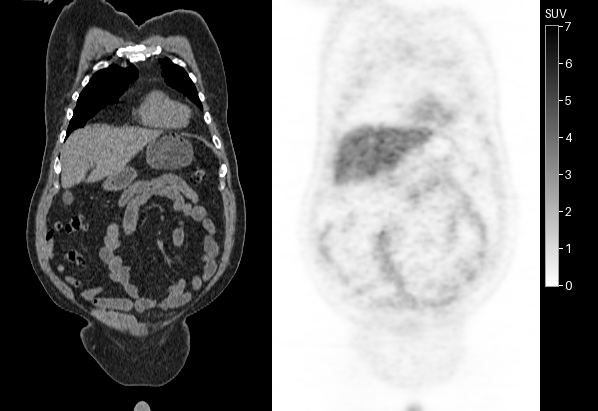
[18F]FDG PET/CT, coronal view; left: CT; right: PET, darker meaning more uptake.
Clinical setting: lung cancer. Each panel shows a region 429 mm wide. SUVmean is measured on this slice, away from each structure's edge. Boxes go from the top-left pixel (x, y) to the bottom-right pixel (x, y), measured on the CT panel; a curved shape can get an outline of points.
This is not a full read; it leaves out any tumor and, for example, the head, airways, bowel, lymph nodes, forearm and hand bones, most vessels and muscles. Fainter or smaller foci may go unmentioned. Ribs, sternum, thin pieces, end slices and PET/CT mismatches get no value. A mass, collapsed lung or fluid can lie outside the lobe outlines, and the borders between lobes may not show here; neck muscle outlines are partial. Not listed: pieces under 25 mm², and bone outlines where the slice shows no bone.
The plane lies in the front part of the trunk.
Gallbladder at (62, 191) to (72, 202). The liver is at (60, 126) to (160, 187), SUVmean 3.2. The right middle lobe is at (67, 90) to (119, 134), SUVmean 0.4. Left upper lobe, outline (165, 58) (173, 66) (178, 66) (182, 69) (187, 75) (196, 90) (201, 108) (198, 108) (198, 105) (192, 100) (165, 82) (163, 66) (160, 63) (160, 60) (162, 62), SUVmean 0.6. Right upper lobe, (82, 66) to (136, 93), SUVmean 0.5. Stomach, (146, 133) to (192, 168) and (103, 167) to (136, 189), SUVmean 1.0. Myocardium at (179, 105) to (189, 117). Right ventricle (136, 90) to (186, 127): SUVmean 1.8. Sternum: (126, 45) to (147, 61). Right ribs at (93, 62) to (107, 70) and (82, 77) to (88, 85) and (73, 92) to (77, 100) and (67, 109) to (72, 119) and (60, 131) to (65, 142) and (54, 158) to (59, 172). Left ribs at (172, 60) to (183, 67) and (189, 73) to (194, 82) and (198, 94) to (202, 100) and (204, 113) to (209, 123) and (212, 137) to (219, 147) and (221, 165) to (225, 175).